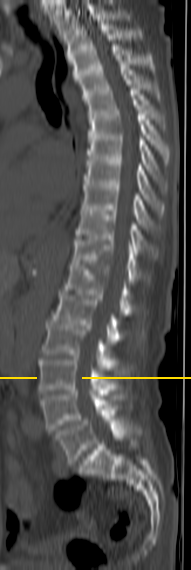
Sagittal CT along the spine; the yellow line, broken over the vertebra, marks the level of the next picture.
The slice is at L3.
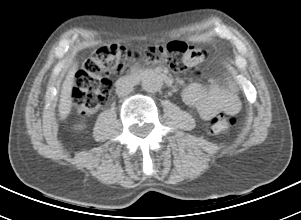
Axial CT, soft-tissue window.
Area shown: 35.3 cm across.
Body composition at L3:
Skeletal muscle: 166 cm², mean density 21 HU
Visceral fat: 87 cm², mean density -70 HU
Subcutaneous fat: 180 cm², mean density -84 HU